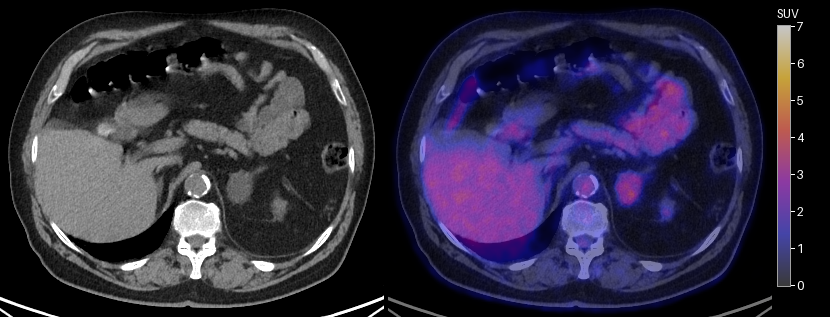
[18F]FDG PET/CT, transverse slice; left: CT; right: fused PET/CT.
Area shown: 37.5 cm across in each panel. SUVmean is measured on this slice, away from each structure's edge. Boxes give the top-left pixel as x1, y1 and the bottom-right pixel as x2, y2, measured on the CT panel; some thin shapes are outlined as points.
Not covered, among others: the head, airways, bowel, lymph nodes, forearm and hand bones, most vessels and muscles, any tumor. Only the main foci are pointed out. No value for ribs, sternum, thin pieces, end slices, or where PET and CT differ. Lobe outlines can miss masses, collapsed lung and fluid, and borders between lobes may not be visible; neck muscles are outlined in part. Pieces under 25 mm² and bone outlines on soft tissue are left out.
Lower chest and upper abdomen.
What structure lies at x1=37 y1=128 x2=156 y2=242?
Liver, SUVmean about 2.5.
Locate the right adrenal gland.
At x1=157 y1=177 x2=162 y2=197.
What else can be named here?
Right ribs: x1=48 y1=86 x2=59 y2=101 and x1=32 y1=137 x2=36 y2=161 and x1=52 y1=224 x2=79 y2=251 and x1=122 y1=260 x2=146 y2=269
Stomach: x1=118 y1=98 x2=165 y2=124; SUVmean about 1.1
Left deep back muscles: x1=203 y1=255 x2=253 y2=287; SUVmean about 0.8
Inferior vena cava: x1=155 y1=155 x2=176 y2=168
Right deep back muscles: x1=131 y1=255 x2=189 y2=285; SUVmean about 0.8
Portal and splenic vein: x1=149 y1=137 x2=184 y2=153 and x1=225 y1=148 x2=236 y2=157; SUVmean about 1.3
Left kidney: x1=272 y1=198 x2=285 y2=214
Pancreas: x1=185 y1=120 x2=251 y2=156; SUVmean about 1.8
Aorta: x1=185 y1=172 x2=210 y2=196; SUVmean about 2.2
Vertebrae (parts of two levels): x1=175 y1=201 x2=218 y2=235 and x1=204 y1=238 x2=214 y2=248 and x1=179 y1=239 x2=188 y2=248 and outline 179,249 195,254 204,249 213,251 201,261 199,277 191,277 193,270 191,260 187,255 180,253; SUVmean about 1.3
Right lower lobe: outline 172,205 170,224 164,237 156,248 142,256 100,259 83,248 136,237 150,229; SUVmean about 1.4
Left adrenal gland: x1=231 y1=168 x2=262 y2=182
Left ribs: x1=333 y1=81 x2=345 y2=104 and x1=349 y1=149 x2=354 y2=170 and x1=305 y1=228 x2=331 y2=254 and x1=253 y1=261 x2=273 y2=270